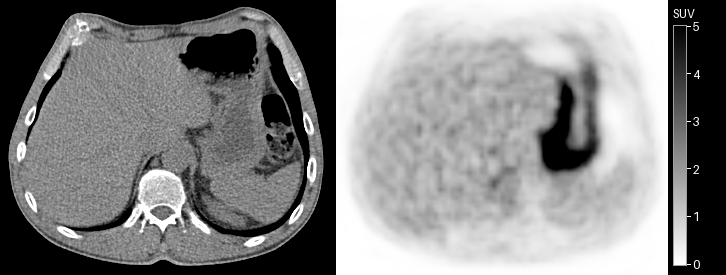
18F-FDG PET/CT, axial view; CT on the left, PET in inverted gray scale on the right.
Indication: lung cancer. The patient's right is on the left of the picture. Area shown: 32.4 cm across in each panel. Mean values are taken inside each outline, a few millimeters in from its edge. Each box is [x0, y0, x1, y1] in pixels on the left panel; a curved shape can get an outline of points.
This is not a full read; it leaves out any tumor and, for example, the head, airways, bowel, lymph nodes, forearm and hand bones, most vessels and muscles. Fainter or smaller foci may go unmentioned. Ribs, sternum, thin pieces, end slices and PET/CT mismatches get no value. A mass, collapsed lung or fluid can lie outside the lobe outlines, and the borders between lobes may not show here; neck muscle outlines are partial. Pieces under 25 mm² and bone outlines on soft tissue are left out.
Level of the lung bases and upper abdomen.
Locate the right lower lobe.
At [39, 70, 59, 107] and [108, 222, 121, 226].
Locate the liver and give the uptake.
At [26, 38, 210, 226]; SUVmean about 1.6.
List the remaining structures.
Aorta: [162, 144, 190, 171]; SUVmean about 1.7
Left deep back muscles: [167, 227, 233, 257]; SUVmean about 0.6
Left ribs: [304, 112, 312, 132] and [307, 156, 315, 181] and [290, 204, 303, 223] and [189, 212, 210, 232] and [245, 236, 264, 244]
Vertebra: [137, 170, 186, 231]; SUVmean about 2.0
Left kidney: [202, 196, 233, 221]
Left lower lobe: outline 270,47 275,47 279,53 284,71 298,96 307,139 307,161 290,105 274,77 and outline 304,181 301,197 283,223 261,234 236,234 236,232 264,229 283,219 299,197 and [216, 227, 230, 232]
Spleen: [210, 162, 299, 223]; SUVmean about 1.4
Stomach: [179, 31, 266, 178]; SUVmean about 3.4; within 1 cm of its outline or inside it: peak over SUV 5, where the scale ends
Right ribs: [26, 105, 35, 124] and [17, 142, 24, 160] and [25, 192, 35, 211] and [123, 206, 141, 226] and [57, 225, 79, 237]
Right deep back muscles: [96, 227, 158, 254]; SUVmean about 0.7